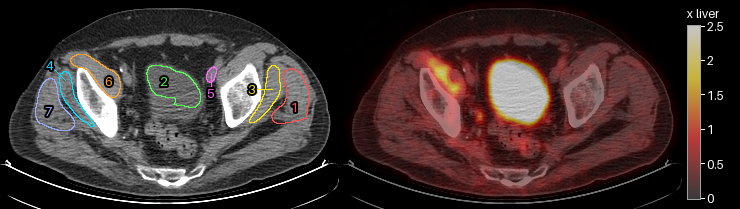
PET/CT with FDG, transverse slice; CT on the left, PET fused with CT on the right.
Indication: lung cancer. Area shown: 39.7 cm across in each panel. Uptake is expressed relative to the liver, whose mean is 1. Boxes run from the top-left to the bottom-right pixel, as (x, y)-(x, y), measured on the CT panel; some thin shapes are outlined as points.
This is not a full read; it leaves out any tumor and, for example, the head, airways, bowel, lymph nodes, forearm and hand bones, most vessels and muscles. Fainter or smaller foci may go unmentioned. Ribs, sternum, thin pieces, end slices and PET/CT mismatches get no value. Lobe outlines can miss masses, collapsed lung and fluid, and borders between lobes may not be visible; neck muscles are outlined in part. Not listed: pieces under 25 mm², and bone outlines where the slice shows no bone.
The slice passes through the pelvis.
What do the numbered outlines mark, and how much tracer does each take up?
1: left gluteus medius, mean uptake 0.3 times the liver's
2: urinary bladder, peak over 2.5 x liver, where the scale ends
3: left gluteus minimus, mean uptake 0.3 times the liver's
4: right gluteus minimus, mean uptake 0.4 times the liver's
5: left external iliac vein
6: right iliopsoas, mean uptake 1.2 times the liver's away from the focus
7: right gluteus medius, mean uptake 0.4 times the liver's
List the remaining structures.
Left external iliac artery: (214, 58)-(222, 68)
Right external iliac artery: (120, 65)-(126, 72)
Right external iliac vein: (123, 72)-(131, 86)
Left gluteus maximus: outline (304, 119) (307, 120) (308, 129) (302, 145) (225, 177) (215, 180) (206, 178) (207, 172) (237, 151) (290, 123); mean uptake 0.3 times the liver's
Right gluteus maximus: outline (38, 123) (68, 134) (99, 155) (127, 167) (137, 175) (138, 181) (125, 184) (46, 152) (36, 141); mean uptake 0.3 times the liver's
Left iliopsoas: (217, 46)-(266, 83); mean uptake 0.3 times the liver's
Left ilium: (221, 64)-(260, 127); mean uptake 0.3 times the liver's
Right ilium: (77, 68)-(116, 136); mean uptake 0.5 times the liver's
Sacrum: (138, 165)-(204, 185); mean uptake 0.3 times the liver's
Increased uptake in or close to the urinary bladder lies at (147, 61)-(204, 122); peak over 2.5 x liver, where the scale ends.
Focal uptake in the right iliopsoas, at (95, 71)-(99, 75): peak uptake 2.1 times the liver's mean.